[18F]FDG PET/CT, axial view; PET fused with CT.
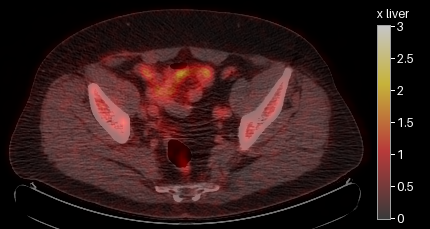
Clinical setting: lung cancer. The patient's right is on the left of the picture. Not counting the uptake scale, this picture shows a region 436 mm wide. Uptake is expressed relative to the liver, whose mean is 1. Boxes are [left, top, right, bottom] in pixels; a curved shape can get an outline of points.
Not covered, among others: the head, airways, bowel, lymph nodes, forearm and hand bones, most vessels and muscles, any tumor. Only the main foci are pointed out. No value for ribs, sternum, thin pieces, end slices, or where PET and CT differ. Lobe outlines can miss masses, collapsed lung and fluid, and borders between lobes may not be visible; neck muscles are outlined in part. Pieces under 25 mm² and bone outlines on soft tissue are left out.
Pelvis.
Left external iliac artery: [223, 108, 230, 116]. The right external iliac artery is at [138, 107, 144, 116]. Left external iliac vein: [213, 108, 223, 117]. The right external iliac vein is at [148, 106, 157, 116]. The left gluteus maximus is at [218, 152, 318, 200], mean uptake 0.2 times the liver's. Right gluteus maximus, [48, 148, 155, 201], mean uptake 0.3 times the liver's. The left gluteus medius is at [258, 84, 326, 153], mean uptake 0.3 times the liver's. The right gluteus medius is at [42, 87, 110, 155], mean uptake 0.3 times the liver's. Left gluteus minimus outline 292,77 297,77 304,83 298,106 284,124 275,131 266,133 266,128 286,103 287,83: mean uptake 0.3 times the liver's. The right gluteus minimus is at outline 75,81 83,87 88,109 106,132 108,139 92,133 73,109 70,86, mean uptake 0.4 times the liver's. Left iliopsoas, [229, 66, 282, 113], mean uptake 0.3 times the liver's. The right iliopsoas is at [87, 68, 138, 112], mean uptake 0.4 times the liver's. Left ilium outline 286,68 291,71 278,114 247,148 241,148 239,127 242,118 264,100: mean uptake 0.7 times the liver's. Right ilium [88, 83, 129, 143]: mean uptake 0.8 times the liver's. Sacrum [156, 184, 218, 201]: mean uptake 0.3 times the liver's.